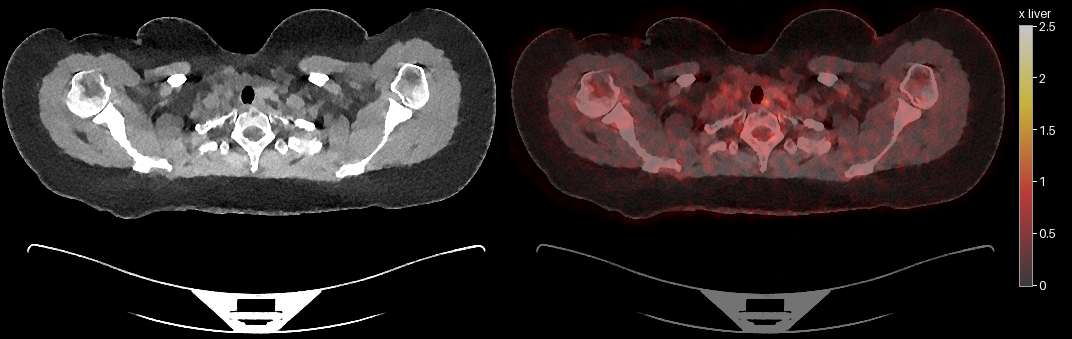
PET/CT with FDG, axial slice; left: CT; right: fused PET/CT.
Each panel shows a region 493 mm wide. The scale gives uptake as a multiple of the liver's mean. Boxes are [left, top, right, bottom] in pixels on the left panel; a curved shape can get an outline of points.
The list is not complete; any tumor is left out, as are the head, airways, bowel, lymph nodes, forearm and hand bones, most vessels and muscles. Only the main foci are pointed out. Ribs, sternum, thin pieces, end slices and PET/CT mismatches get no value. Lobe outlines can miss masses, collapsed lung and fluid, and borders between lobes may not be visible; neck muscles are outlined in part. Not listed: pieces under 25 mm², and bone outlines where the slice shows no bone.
The slice passes through the thoracic inlet.
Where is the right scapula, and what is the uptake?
Outline 107,101 111,101 122,118 128,145 144,158 165,161 168,172 136,169 129,153 109,129 93,122 93,115; mean uptake 0.4 times the liver's.
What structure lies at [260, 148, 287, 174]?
Left deep back muscles, mean uptake 0.2 times the liver's.
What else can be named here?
Left scapula: outline 391,98 410,107 412,114 409,119 392,130 383,148 360,174 339,177 342,167 361,163 381,145; mean uptake 0.5 times the liver's
Right ribs: [195, 111, 236, 134] and [198, 141, 217, 152]
Left ribs: [270, 115, 283, 123] and [295, 119, 314, 130] and [287, 138, 320, 154]
Right upper lobe: [213, 121, 220, 132]
Left thyroid lobe: [250, 80, 272, 97]
Right thyroid lobe: [236, 80, 249, 89]
Right humerus: [67, 70, 109, 117]; mean uptake 0.4 times the liver's
Right deep back muscles: [221, 145, 248, 171]; mean uptake 0.2 times the liver's
Left clavicle: [305, 70, 326, 85]
Right clavicle: [170, 72, 189, 85]
Left humerus: [393, 63, 429, 106]; mean uptake 0.4 times the liver's
Vertebrae (parts of two levels): [235, 112, 269, 131] and outline 233,133 253,146 265,135 274,135 274,139 261,150 257,163 253,165 247,152 233,140 and [273, 140, 286, 152] and [219, 141, 231, 154]; mean uptake 0.5 times the liver's